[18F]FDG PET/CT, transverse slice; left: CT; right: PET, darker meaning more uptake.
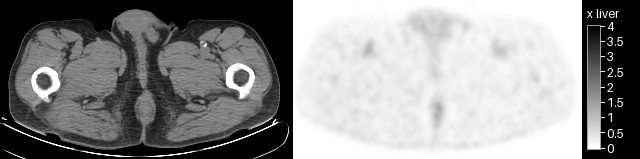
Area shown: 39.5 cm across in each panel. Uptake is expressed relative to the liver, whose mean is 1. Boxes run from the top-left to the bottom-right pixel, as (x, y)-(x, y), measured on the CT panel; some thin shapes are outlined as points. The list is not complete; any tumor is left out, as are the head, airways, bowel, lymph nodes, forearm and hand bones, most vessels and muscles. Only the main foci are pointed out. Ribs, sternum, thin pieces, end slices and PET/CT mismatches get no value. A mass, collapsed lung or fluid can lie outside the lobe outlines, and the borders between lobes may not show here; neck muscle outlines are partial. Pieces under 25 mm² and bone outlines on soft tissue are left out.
Upper thighs.
Anatomy and uptake:
- Left gluteus maximus: (173, 99)-(255, 138); mean uptake 0.2 times the liver's
- Right gluteus maximus: (43, 102)-(115, 137); mean uptake 0.3 times the liver's
- Left femur: (226, 63)-(254, 97); mean uptake 0.4 times the liver's
- Right femur: (31, 67)-(60, 98); mean uptake 0.4 times the liver's